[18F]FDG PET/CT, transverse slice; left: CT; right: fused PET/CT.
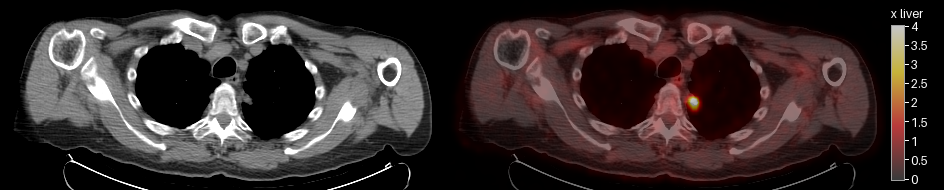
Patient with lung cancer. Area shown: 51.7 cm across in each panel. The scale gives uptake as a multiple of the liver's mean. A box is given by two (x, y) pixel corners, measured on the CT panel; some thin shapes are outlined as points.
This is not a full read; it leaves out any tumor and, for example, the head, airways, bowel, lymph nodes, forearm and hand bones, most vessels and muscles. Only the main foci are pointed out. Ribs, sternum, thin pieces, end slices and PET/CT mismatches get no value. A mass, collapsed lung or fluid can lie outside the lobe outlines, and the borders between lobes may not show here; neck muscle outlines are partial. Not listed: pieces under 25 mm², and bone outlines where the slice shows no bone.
Thoracic level.
Outlined structures:
Left upper lobe: (244, 45)-(314, 138); mean uptake 0.2 times the liver's
Right upper lobe: (136, 44)-(218, 128); mean uptake 0.2 times the liver's
Left deep back muscles: (225, 137)-(245, 155); mean uptake 0.3 times the liver's
Right deep back muscles: (194, 134)-(217, 154); mean uptake 0.4 times the liver's
Left clavicle: (242, 22)-(266, 43); mean uptake 0.7 times the liver's
Right clavicle: (174, 19)-(215, 41); mean uptake 0.5 times the liver's
Left humerus: (378, 58)-(400, 85); mean uptake 0.2 times the liver's
Right humerus: (49, 30)-(85, 69); mean uptake 0.2 times the liver's
Left scapula: outline (346, 103) (354, 109) (349, 120) (337, 121) (329, 133) (309, 147) (295, 153) (286, 152) (288, 148) (301, 148) (329, 130)
Right scapula: outline (90, 58) (96, 65) (97, 75) (127, 123) (150, 141) (162, 144) (163, 148) (145, 142) (128, 127) (111, 103) (102, 102) (94, 95) (89, 88) (94, 79) (85, 78) (82, 72) and (91, 29)-(103, 37)
Vertebrae (parts of three levels): (222, 84)-(230, 89) and (211, 90)-(237, 115) and (194, 119)-(247, 141) and (220, 135)-(225, 142); mean uptake 0.8 times the liver's
Right ribs: (161, 35)-(180, 44) and (135, 48)-(146, 56) and (128, 69)-(135, 80) and (128, 94)-(139, 108) and (184, 116)-(208, 131) and (145, 120)-(171, 134)
Left ribs: (271, 30)-(290, 44) and (305, 61)-(316, 73) and (315, 87)-(323, 98) and (309, 108)-(321, 120) and (238, 116)-(250, 130) and (284, 130)-(306, 140)
A focus of increased uptake lies in the left lung field, in or next to the left upper lobe, at (241, 95)-(255, 110); peak over 4 x liver, where the scale ends.